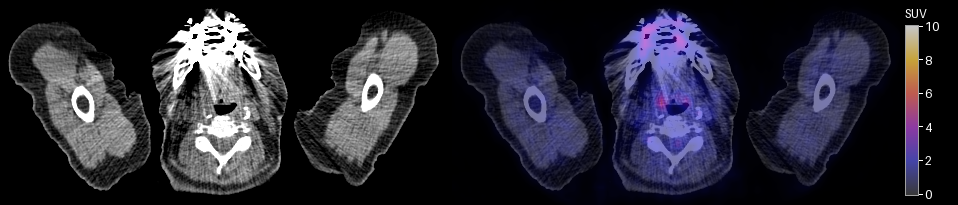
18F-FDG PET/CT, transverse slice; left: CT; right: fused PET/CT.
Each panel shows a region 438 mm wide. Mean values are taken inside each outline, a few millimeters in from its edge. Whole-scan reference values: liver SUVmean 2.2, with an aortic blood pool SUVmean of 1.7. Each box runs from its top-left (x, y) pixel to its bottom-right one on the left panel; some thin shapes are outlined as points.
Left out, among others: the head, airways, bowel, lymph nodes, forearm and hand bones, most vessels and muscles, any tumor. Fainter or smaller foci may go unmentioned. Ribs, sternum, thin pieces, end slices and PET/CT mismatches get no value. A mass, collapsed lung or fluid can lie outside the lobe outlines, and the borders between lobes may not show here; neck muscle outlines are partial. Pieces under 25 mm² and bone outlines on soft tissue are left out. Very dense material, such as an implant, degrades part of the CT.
Level of the middle cervical spine.
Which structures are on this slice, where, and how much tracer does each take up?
Left paraspinal muscles (part): (230, 157) to (243, 172). Right paraspinal muscles (part): (197, 162) to (208, 172). Left humerus, (361, 73) to (382, 112), mean SUV 0.9. Right humerus, (72, 86) to (94, 123), mean SUV 1.1. The cervical vertebrae (parts of three levels) are at (215, 116) to (228, 119) and (197, 120) to (248, 136) and outline (197, 137) (205, 137) (221, 156) (228, 153) (241, 137) (249, 137) (249, 144) (246, 149) (235, 150) (225, 164) (220, 166) (218, 173) (220, 160) (209, 150) (197, 147), mean SUV 1.6.
There is a focus of increased uptake at the level of the middle of the neck, right of the midline, in front of the spine (SUV up to 4.7 here), at (205, 95) to (214, 108). A focus of increased uptake lies at the level of the middle of the neck, over 4 cm in front of the spine, at (189, 24) to (204, 49); SUV up to 4.1 here. Focal uptake at the level of the middle of the neck, over 4 cm in front of the spine, near the midline, at (221, 34) to (233, 47): SUV up to 4.0 here.